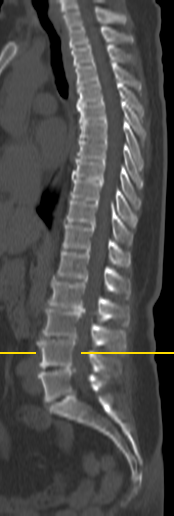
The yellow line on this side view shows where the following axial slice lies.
The slice is at L4.
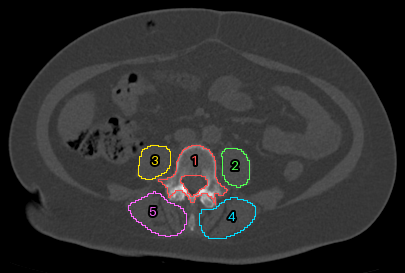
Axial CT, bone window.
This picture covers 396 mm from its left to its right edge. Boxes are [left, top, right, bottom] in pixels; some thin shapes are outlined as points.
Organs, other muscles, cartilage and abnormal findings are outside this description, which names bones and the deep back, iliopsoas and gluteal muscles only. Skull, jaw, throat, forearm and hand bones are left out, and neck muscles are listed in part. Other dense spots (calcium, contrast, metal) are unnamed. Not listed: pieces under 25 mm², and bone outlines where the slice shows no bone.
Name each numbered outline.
1: L4 vertebra
2: left psoas
3: right psoas
4: left deep back muscles
5: right deep back muscles
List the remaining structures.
Part of L3: [201, 194, 214, 207] and [171, 191, 184, 201] and [188, 214, 194, 230]